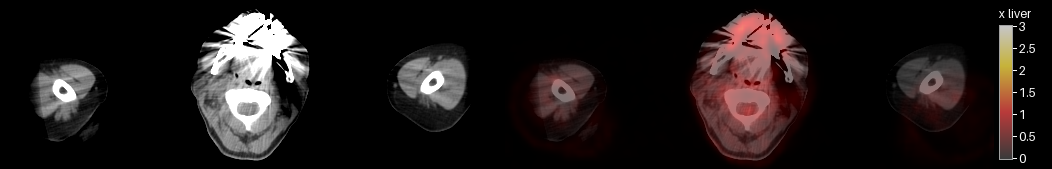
PET/CT with FDG, axial view; CT on the left, PET fused with CT on the right.
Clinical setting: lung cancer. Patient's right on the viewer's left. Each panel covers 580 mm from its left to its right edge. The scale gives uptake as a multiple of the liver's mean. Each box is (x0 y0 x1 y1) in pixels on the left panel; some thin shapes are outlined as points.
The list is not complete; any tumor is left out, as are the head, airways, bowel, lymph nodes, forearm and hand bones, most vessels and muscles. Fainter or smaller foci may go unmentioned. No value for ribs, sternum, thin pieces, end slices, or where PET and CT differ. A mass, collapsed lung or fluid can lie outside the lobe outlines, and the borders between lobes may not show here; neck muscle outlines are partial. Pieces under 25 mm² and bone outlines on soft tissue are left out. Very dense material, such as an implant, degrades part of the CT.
Level of the upper cervical spine.
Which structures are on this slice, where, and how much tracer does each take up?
Anatomy and uptake:
- Left humerus: (421 70 444 92); mean uptake 0.2 times the liver's
- Right humerus: (52 79 74 100); mean uptake 0.2 times the liver's
- Cervical vertebrae (parts of two levels): (230 89 264 128) and (226 90 233 102) and (260 93 269 105)